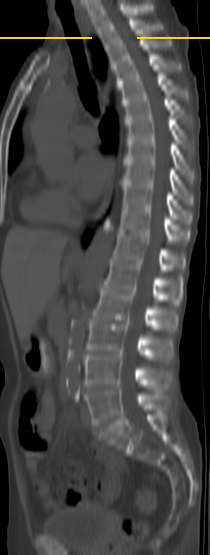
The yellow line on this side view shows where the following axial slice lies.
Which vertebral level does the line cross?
The line crosses the T2 vertebral body.
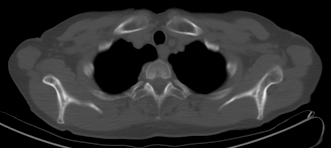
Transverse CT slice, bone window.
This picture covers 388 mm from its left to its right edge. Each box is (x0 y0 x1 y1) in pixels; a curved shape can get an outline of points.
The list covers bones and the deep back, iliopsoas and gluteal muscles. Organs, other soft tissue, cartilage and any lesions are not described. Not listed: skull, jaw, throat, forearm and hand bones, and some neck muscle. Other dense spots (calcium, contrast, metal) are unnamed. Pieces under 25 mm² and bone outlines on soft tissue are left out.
Labeled structures:
T2: (145 60 170 79) and (151 93 162 106)
Part of T3: (162 83 185 99) and (132 83 153 99)
Left clavicle: (168 18 203 35)
Right clavicle: (114 17 145 34)
Left scapula: outline 274,65 281,68 282,79 267,88 262,117 257,117 256,103 249,96 235,98 225,104 250,89
Right scapula: outline 48,74 56,76 72,95 90,102 98,109 71,103 65,108 63,122 58,122 56,92 52,86 43,82 43,77
Left paraspinal muscles: (163 97 187 115)
Right paraspinal muscles: (130 97 154 116)
Right ribs: (99 42 110 50) and (84 64 93 76) and outline 144,78 143,83 126,97 105,99 93,93 93,91 97,91 111,96 122,96
Left ribs: (205 41 218 50) and (227 63 235 76) and (173 79 190 94) and (209 89 230 99)